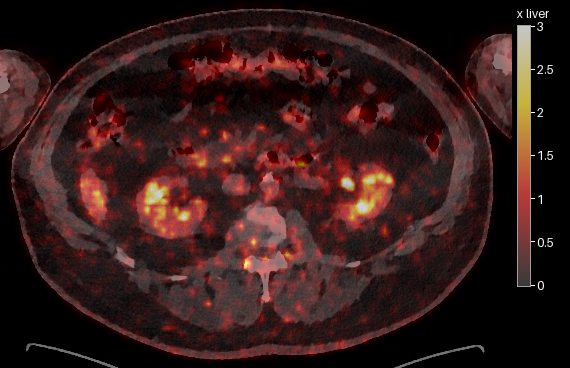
18F-FDG PET/CT, axial slice; PET fused with CT.
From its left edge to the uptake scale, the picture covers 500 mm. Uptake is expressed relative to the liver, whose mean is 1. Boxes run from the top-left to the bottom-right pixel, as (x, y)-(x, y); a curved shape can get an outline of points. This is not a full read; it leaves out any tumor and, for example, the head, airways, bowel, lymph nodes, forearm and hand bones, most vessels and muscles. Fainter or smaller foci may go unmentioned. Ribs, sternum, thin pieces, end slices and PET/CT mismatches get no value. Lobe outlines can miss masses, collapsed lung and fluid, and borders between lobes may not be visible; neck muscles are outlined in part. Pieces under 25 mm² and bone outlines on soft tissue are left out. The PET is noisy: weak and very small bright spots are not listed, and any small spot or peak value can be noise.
Abdominal level.
Anatomy and uptake:
Left kidney: (342, 161)-(395, 222); about 1.6 x liver
Right kidney: (135, 175)-(205, 237); about 1.4 x liver
Liver: (80, 169)-(105, 219); here 1.2 times the whole liver's mean
Pancreas: (216, 141)-(243, 162)
Aorta: (259, 174)-(278, 196); about 0.7 x liver
IVC: (222, 174)-(249, 194); about 0.8 x liver
Left paraspinal muscles: (272, 262)-(354, 318); about 0.3 x liver
Right paraspinal muscles: (169, 273)-(259, 326); about 0.2 x liver
Left psoas muscle: (286, 211)-(311, 246); about 0.4 x liver
Right psoas muscle: (224, 231)-(234, 255)
Vertebrae (parts of two levels): (244, 206)-(286, 243) and (275, 250)-(291, 269) and (244, 256)-(251, 269) and outline (275, 258) (280, 268) (269, 275) (269, 298) (264, 300) (261, 276) (258, 272) (249, 271) (250, 261) (258, 261) (264, 266); about 0.6 x liver
Right ribs: (117, 247)-(133, 266) and (169, 276)-(187, 280)
Left rib: (346, 261)-(359, 266)
On PET there is increased uptake at (341, 178)-(353, 189), (356, 199)-(373, 212) and (363, 176)-(375, 183), in or next to the left kidney (highest among them: peak above the display maximum of 3 x liver). Increased uptake in or close to the right kidney lies at (146, 184)-(165, 203) and (179, 212)-(188, 219); highest among them: peak above the display maximum of 3 x liver.